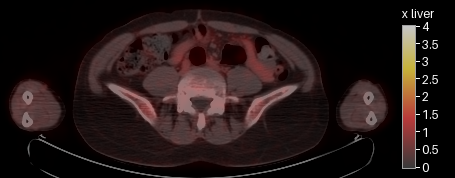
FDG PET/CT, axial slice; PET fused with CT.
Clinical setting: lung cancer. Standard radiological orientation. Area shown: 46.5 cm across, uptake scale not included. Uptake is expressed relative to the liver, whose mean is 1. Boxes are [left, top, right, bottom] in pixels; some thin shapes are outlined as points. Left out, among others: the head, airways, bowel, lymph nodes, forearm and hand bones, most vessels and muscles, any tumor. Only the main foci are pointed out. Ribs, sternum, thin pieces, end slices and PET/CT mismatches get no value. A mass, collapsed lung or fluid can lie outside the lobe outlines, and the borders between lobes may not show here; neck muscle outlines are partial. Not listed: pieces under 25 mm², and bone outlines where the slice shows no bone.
Lower abdomen, at the iliac crests.
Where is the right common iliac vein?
At [180, 67, 187, 73].
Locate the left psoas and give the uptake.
At [227, 68, 258, 93]; mean uptake 0.2 times the liver's.
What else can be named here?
Vertebrae (parts of two levels): outline 187,77 205,82 218,94 223,88 226,96 235,97 237,101 225,102 220,113 216,106 211,105 212,97 194,95 188,99 190,105 178,111 174,101 163,99 175,95 180,81 and [184, 106, 194, 113] and [208, 107, 216, 114] and [197, 114, 204, 128]
Left common iliac vein: [208, 64, 216, 70]
Left common iliac artery: [209, 60, 220, 71]
Right ilium: outline 110,84 145,99 155,114 152,123 146,120 131,102 114,92 109,87; mean uptake 0.7 times the liver's
Right common iliac artery: [182, 59, 189, 66]
Right deep back muscles: [157, 112, 195, 142]; mean uptake 0.2 times the liver's
Left ilium: outline 287,86 295,88 266,106 257,120 249,124 246,116 253,101; mean uptake 0.6 times the liver's
Left deep back muscles: [206, 116, 242, 143]; mean uptake 0.2 times the liver's
Right psoas: [144, 67, 178, 94]; mean uptake 0.3 times the liver's